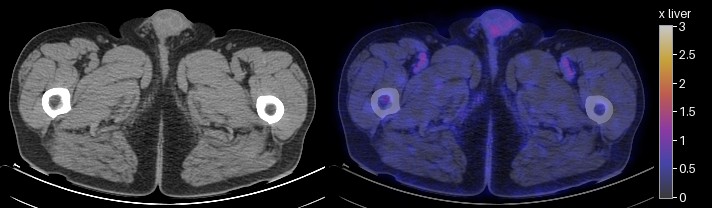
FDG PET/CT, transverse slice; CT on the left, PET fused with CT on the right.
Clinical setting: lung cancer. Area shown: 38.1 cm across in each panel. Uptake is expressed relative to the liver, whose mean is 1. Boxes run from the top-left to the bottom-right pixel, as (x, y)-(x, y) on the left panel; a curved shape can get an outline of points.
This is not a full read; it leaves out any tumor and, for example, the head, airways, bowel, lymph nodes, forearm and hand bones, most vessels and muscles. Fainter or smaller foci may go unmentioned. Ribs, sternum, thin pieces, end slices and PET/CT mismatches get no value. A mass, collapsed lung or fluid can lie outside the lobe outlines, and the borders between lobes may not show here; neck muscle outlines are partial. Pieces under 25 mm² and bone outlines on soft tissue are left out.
Level of the upper thighs, below the pelvic bones.
[{"structure": "left gluteus maximus", "location": "(185, 133)-(273, 183)", "uptake": "mean uptake 0.3 times the liver's"}, {"structure": "right gluteus maximus", "location": "(48, 133)-(134, 179)", "uptake": "mean uptake 0.3 times the liver's"}, {"structure": "left femur", "location": "(256, 95)-(283, 124)", "uptake": "mean uptake 0.4 times the liver's"}, {"structure": "right femur", "location": "(42, 87)-(71, 117)", "uptake": "mean uptake 0.5 times the liver's"}]